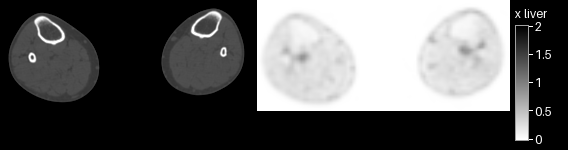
[18F]FDG PET/CT, axial view (bone window); CT on the left, PET in inverted gray scale on the right.
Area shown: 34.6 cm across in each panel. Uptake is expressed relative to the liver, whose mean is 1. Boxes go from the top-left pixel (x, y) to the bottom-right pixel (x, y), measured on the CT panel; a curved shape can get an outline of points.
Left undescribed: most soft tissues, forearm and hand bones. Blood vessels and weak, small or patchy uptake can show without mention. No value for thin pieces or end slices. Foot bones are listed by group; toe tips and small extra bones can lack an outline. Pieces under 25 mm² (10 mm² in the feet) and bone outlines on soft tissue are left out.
The slice passes through the lower legs.
On this slice:
Left fibula: (219, 47) to (226, 57)
Right fibula: (28, 52) to (36, 62)
Left tibia: (191, 10) to (221, 38); mean uptake 0.1 times the liver's
Right tibia: (34, 15) to (64, 45); mean uptake 0.1 times the liver's